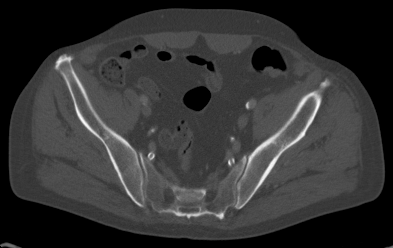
CT, axial slice, bone window.
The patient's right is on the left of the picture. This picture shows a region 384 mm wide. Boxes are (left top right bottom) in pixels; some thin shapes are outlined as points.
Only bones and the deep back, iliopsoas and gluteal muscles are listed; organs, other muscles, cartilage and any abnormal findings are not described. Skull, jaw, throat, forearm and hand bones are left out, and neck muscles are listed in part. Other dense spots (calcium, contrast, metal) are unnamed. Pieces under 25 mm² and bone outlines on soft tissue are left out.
Pelvic level.
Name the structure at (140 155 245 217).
Sacrum.
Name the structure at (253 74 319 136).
Left iliopsoas muscle.
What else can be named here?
Left gluteus maximus: (237 175 354 225)
Right paraspinal muscles: (163 214 179 221)
Left gluteus medius: (277 101 357 179)
Right gluteus minimus: outline 53,77 62,81 72,111 99,141 100,148 93,147 70,130 56,104
Left gluteus minimus: outline 329,92 339,95 343,102 328,131 303,150 284,156 284,152 317,122 324,97
Right gluteus medius: outline 41,88 48,88 55,117 66,133 100,155 111,166 111,176 93,173 68,157 44,153 36,145 33,121 36,95
Right iliopsoas muscle: (81 72 137 131)
Left paraspinal muscles: (204 218 211 222)
Right iliac bone: outline 64,54 71,57 72,68 97,113 136,151 142,169 143,207 127,194 106,146 76,114 66,81 55,68 55,61
Right gluteus maximus: outline 43,161 57,161 69,166 125,197 142,217 124,217 47,187 36,174 36,168
Left iliac bone: outline 326,78 329,84 320,92 319,108 305,134 280,154 248,201 240,208 235,207 237,183 246,167 247,157 283,124 298,100 307,92 319,89